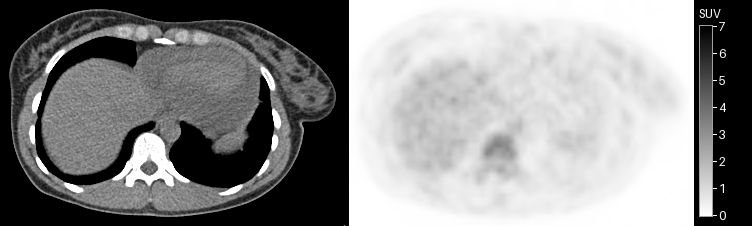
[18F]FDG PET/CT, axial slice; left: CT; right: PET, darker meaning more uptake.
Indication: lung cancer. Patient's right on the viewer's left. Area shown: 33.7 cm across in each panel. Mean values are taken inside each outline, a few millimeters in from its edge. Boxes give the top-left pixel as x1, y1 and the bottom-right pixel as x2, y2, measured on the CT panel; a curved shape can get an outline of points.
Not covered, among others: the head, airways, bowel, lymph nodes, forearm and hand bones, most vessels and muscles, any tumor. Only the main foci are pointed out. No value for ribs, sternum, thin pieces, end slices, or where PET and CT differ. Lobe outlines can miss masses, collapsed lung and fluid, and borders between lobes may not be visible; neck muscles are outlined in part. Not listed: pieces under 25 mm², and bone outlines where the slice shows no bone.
Level of the lung bases and upper abdomen.
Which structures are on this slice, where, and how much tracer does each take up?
[{"structure": "liver", "location": "x1=41 y1=57 x2=150 y2=173", "uptake": "SUVmean 1.6"}, {"structure": "left lower lobe", "location": "x1=170 y1=102 x2=272 y2=187", "uptake": "SUVmean 0.6, well below the liver"}, {"structure": "right lower lobe", "location": "outline 38,120 38,138 47,161 71,177 104,173 121,158 127,137 141,126 152,125 132,140 129,156 118,163 120,172 101,181 74,184 54,175 42,162 36,145 and outline 59,60 70,64 55,77 49,86 39,115 42,93 47,85 51,69"}, {"structure": "right middle lobe", "location": "x1=61 y1=37 x2=135 y2=62", "uptake": "SUVmean 0.4, well below the liver"}, {"structure": "left upper lobe", "location": "x1=259 y1=79 x2=269 y2=101"}, {"structure": "spleen", "location": "x1=216 y1=129 x2=244 y2=152"}, {"structure": "myocardium", "location": "x1=208 y1=62 x2=237 y2=92"}, {"structure": "left ventricle", "location": "x1=224 y1=66 x2=244 y2=92"}, {"structure": "right ventricle", "location": "x1=161 y1=59 x2=220 y2=88", "uptake": "SUVmean 0.8, below the liver"}, {"structure": "aorta", "location": "x1=159 y1=120 x2=180 y2=141", "uptake": "SUVmean 1.5, similar to the liver"}, {"structure": "inferior vena cava", "location": "x1=131 y1=102 x2=157 y2=121", "uptake": "SUVmean 1.1, below the liver"}, {"structure": "left deep back muscles", "location": "x1=153 y1=183 x2=212 y2=207", "uptake": "SUVmean 0.5"}, {"structure": "right deep back muscles", "location": "x1=91 y1=182 x2=146 y2=205", "uptake": "SUVmean 0.5"}, {"structure": "vertebra", "location": "x1=126 y1=133 x2=173 y2=186", "uptake": "SUVmean 2.7"}, {"structure": "right ribs", "location": "x1=47 y1=49 x2=64 y2=72 and x1=33 y1=93 x2=41 y2=110 and x1=30 y1=125 x2=33 y2=142 and x1=36 y1=156 x2=47 y2=173 and x1=113 y1=162 x2=131 y2=179 and x1=64 y1=183 x2=81 y2=192"}, {"structure": "left ribs", "location": "x1=261 y1=66 x2=274 y2=88 and x1=273 y1=109 x2=280 y2=127 and x1=272 y1=134 x2=277 y2=148 and x1=259 y1=159 x2=267 y2=173 and x1=167 y1=162 x2=189 y2=181 and x1=221 y1=185 x2=241 y2=193"}]